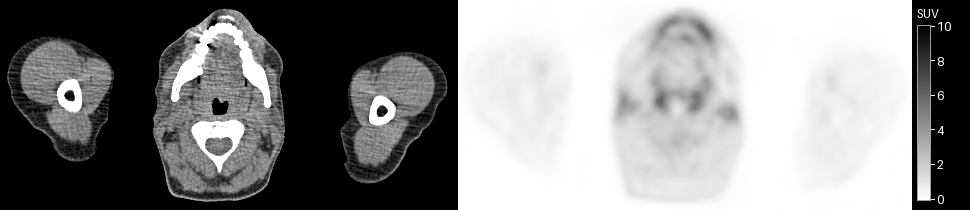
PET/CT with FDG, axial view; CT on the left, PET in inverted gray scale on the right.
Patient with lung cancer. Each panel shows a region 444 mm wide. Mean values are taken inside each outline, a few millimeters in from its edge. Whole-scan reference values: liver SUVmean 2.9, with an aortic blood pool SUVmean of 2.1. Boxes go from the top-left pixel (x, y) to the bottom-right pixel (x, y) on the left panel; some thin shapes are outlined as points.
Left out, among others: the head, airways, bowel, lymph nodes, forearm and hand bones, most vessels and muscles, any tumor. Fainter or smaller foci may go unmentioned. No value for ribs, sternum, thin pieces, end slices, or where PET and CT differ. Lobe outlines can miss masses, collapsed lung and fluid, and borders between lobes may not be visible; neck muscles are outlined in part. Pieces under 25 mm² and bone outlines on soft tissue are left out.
Level of the upper cervical spine.
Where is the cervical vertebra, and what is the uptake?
At (193, 120) to (242, 170); SUVmean 1.9.
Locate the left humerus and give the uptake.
At (369, 95) to (394, 125); SUVmean 0.5.
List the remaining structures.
Right humerus: (58, 79) to (81, 111); SUVmean 0.5
There is a focus of increased uptake at the level of the upper neck, over 4 cm in front of the spine (peak SUV 6.1 in this picture), at (231, 20) to (254, 42). There is a focus of increased uptake at the level of the upper neck, right of the midline, in front of the spine (peak SUV 6.0 in this picture), at (196, 89) to (210, 109). Focal uptake at the level of the upper neck, left of the midline, in front of the spine, at (231, 90) to (244, 111): peak SUV 5.4 in this picture. There is a focus of increased uptake at the level of the upper neck, over 4 cm in front of the spine, near the midline (peak SUV 4.9 in this picture), at (200, 17) to (222, 36). Focal uptake at the level of the upper neck, over 4 cm in front of the spine, near the midline, at (223, 36) to (232, 42): peak SUV 4.7 in this picture. A focus of increased uptake lies at the level of the upper neck, far left of the midline, at (271, 109) to (276, 117); peak SUV 4.5 in this picture.